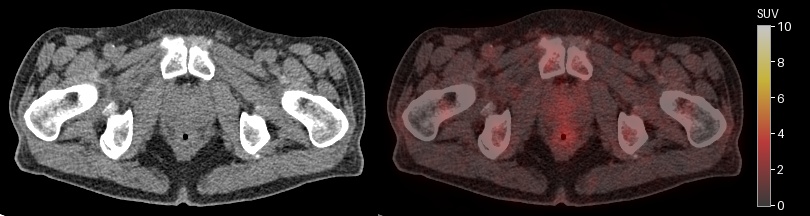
FDG PET/CT, axial slice; left: CT; right: fused PET/CT.
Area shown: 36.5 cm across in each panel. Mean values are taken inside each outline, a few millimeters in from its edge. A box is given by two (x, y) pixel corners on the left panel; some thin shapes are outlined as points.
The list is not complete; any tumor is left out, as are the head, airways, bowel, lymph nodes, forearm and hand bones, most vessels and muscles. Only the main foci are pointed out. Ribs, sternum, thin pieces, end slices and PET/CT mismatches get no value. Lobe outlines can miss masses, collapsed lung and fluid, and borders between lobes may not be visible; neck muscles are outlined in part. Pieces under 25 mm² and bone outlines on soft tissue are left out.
Pelvis.
Structures:
- Left femoral artery: (267, 50)-(276, 61)
- Right femoral artery: (103, 44)-(113, 55)
- Left femoral vein: (254, 50)-(264, 60)
- Left gluteus maximus: (202, 150)-(338, 193); mean SUV 0.6
- Right gluteus maximus: (33, 142)-(166, 190); mean SUV 0.6
- Left iliopsoas muscle: (282, 59)-(309, 86); mean SUV 0.8
- Right iliopsoas muscle: (67, 51)-(98, 76); mean SUV 0.7
- Left ischium: (240, 113)-(269, 158); mean SUV 1.3
- Left pelvic bone: (188, 42)-(213, 80); mean SUV 1.5
- Right ischium: (100, 110)-(132, 158); mean SUV 1.2
- Right pubis: (160, 37)-(186, 78); mean SUV 1.6
- Left femur: (280, 89)-(347, 147); mean SUV 0.7
- Right femur: (25, 82)-(98, 141); mean SUV 0.6